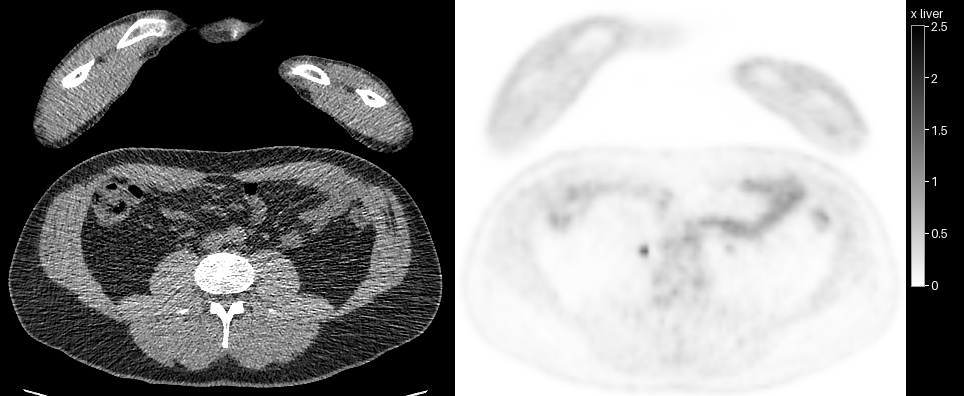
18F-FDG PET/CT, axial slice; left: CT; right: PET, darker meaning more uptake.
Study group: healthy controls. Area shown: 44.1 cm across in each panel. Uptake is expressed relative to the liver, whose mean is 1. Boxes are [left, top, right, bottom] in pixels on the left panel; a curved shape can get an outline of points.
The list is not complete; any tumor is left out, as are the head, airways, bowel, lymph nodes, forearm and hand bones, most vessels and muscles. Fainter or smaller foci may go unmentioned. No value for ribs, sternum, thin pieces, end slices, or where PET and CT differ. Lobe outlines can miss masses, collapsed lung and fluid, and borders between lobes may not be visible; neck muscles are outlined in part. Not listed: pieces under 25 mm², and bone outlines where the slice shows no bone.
Abdominal level.
| Structure | Location | Uptake |
|---|---|---|
| aorta | [228, 227, 247, 244] | - |
| inferior vena cava | [202, 233, 224, 249] | mean uptake 0.5 times the liver's |
| left deep back muscles | [233, 312, 312, 365] | mean uptake 0.2 times the liver's |
| right deep back muscles | [136, 315, 220, 367] | mean uptake 0.2 times the liver's |
| left psoas | [254, 251, 297, 299] | mean uptake 0.1 times the liver's |
| right psoas | [153, 251, 197, 304] | mean uptake 0.1 times the liver's |
| vertebra | [196, 252, 253, 293] and outline 238,301 241,301 243,311 234,313 230,317 227,326 227,345 224,347 222,345 224,323 217,313 211,313 211,303 218,303 227,312 231,305 | mean uptake 0.4 times the liver's |